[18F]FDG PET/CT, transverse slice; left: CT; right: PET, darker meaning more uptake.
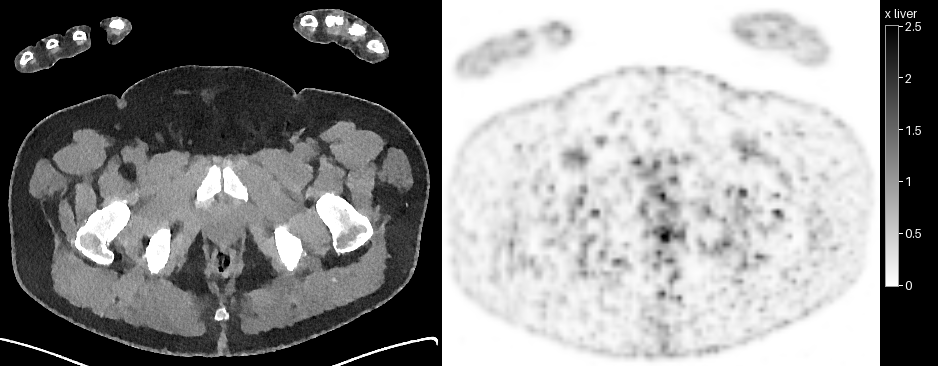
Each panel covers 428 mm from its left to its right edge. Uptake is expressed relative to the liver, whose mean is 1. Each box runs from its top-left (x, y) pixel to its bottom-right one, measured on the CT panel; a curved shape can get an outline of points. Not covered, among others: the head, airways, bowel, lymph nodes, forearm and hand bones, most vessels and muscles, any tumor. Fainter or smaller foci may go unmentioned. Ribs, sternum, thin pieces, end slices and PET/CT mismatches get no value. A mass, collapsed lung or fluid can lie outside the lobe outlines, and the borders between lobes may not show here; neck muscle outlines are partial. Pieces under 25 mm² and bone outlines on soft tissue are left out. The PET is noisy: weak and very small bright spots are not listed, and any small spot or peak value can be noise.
The slice passes through the pelvis.
Left gluteus maximus, (243, 246) to (385, 332), mean uptake 0.3 times the liver's. Right gluteus maximus, (56, 257) to (200, 333), mean uptake 0.2 times the liver's. The left iliopsoas is at (320, 163) to (340, 190), mean uptake 0.2 times the liver's. Right iliopsoas (99, 162) to (126, 195): mean uptake 0.3 times the liver's. Left ischium (274, 228) to (302, 270): mean uptake 0.7 times the liver's. Left pubic body (224, 167) to (247, 201): mean uptake 0.7 times the liver's. The right ischium is at (145, 230) to (170, 273), mean uptake 0.5 times the liver's. The right pubic bone is at (196, 165) to (219, 203), mean uptake 0.9 times the liver's. Coccyx or lowest sacrum: (216, 305) to (227, 320). Left femur (317, 193) to (373, 252): mean uptake 0.3 times the liver's. Right femur, (75, 201) to (129, 263), mean uptake 0.3 times the liver's.